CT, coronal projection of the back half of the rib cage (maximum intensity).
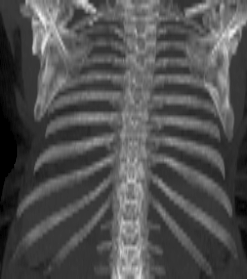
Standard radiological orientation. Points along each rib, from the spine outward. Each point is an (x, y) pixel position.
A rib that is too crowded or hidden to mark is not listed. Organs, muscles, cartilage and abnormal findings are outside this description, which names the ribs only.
Right 1st rib: (108, 9) (90, 16)
Left 1st rib: (167, 9)
Right 2nd rib: (110, 18)
Left 2nd rib: (168, 18) (189, 20)
Right 3rd rib: (110, 28) (89, 30)
Left 3rd rib: (168, 28) (190, 32)
Right 4th rib: (111, 43) (91, 43)
Left 4th rib: (169, 45)
Right 5th rib: (111, 57) (90, 62)
Left 5th rib: (169, 62)
Right 6th rib: (109, 77) (88, 78) (67, 84)
Left 6th rib: (166, 77) (188, 79)
Right 7th rib: (108, 94) (86, 97) (65, 100)
Left 7th rib: (165, 99) (186, 101) (206, 105)
Right 8th rib: (105, 118) (84, 118) (63, 122)
Left 8th rib: (163, 118) (184, 122) (204, 126)
Right 9th rib: (104, 139) (82, 147) (62, 150)
Left 9th rib: (162, 141) (183, 144) (203, 151)
Right 10th rib: (102, 163) (81, 175) (60, 181)
Left 10th rib: (161, 157) (182, 168) (202, 181)
Right 11th rib: (101, 187) (80, 204) (59, 217)
Left 11th rib: (160, 184) (180, 201) (201, 217)
Right 12th rib: (101, 212) (80, 235) (59, 258)
Left 12th rib: (159, 208) (180, 235) (200, 258)